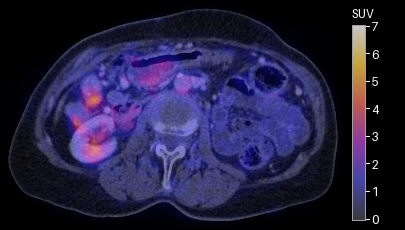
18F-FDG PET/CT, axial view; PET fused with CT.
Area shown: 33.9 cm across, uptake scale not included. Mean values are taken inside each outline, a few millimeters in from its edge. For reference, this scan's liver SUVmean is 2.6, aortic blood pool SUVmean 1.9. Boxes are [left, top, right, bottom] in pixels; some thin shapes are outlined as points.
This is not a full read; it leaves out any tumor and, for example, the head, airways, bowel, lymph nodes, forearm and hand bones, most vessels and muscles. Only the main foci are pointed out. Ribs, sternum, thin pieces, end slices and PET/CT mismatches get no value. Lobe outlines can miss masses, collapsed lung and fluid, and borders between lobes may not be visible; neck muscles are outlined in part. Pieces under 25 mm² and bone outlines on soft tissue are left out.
The slice passes through the abdomen.
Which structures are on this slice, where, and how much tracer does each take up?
Anatomy and uptake:
Right kidney: [70, 115, 118, 163]; mean SUV 2.4, similar to the liver
Liver: [54, 95, 65, 123]
Stomach with its contents: [179, 47, 236, 64]; mean SUV 0.8, well below the liver
Aorta: [174, 75, 190, 83]
Left paraspinal muscles: [174, 161, 233, 204]; mean SUV 0.7
Right paraspinal muscles: [102, 158, 161, 197]; mean SUV 0.7
Left psoas muscle: [199, 119, 209, 150]
Right psoas muscle: [130, 116, 144, 146]
Vertebra: [153, 119, 196, 135] and [156, 145, 184, 187]; mean SUV 0.9